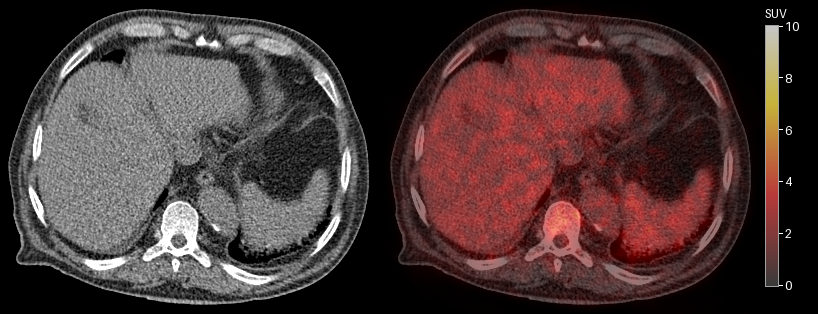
[18F]FDG PET/CT, axial slice; CT on the left, PET fused with CT on the right.
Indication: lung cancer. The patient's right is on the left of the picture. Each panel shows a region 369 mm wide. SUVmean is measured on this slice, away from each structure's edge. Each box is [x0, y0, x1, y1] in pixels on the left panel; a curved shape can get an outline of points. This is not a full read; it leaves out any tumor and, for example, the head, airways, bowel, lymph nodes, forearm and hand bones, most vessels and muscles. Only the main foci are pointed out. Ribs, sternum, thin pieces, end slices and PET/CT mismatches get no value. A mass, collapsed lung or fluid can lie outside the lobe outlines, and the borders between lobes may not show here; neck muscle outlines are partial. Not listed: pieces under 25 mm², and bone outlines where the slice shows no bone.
Abdominal level.
Outlined structures:
- Liver: [37, 52, 246, 246]; SUVmean 2.4
- Right middle lobe: [104, 52, 123, 62]
- Spleen: [242, 170, 327, 246]; SUVmean 2.6, similar to the liver
- Aorta: [199, 187, 238, 237]; SUVmean 2.1, similar to the liver
- Inferior vena cava: [173, 139, 201, 165]; SUVmean 1.9, below the liver
- Left deep back muscles: [179, 258, 233, 289]; SUVmean 0.9
- Right deep back muscles: [122, 256, 170, 280]; SUVmean 0.9
- Vertebrae (parts of two levels): [144, 201, 209, 266] and [173, 258, 178, 269]; SUVmean 3.2
- Right ribs: [60, 52, 87, 77] and [33, 126, 41, 160] and [30, 189, 46, 225] and [85, 256, 124, 269]
- Left ribs: [314, 75, 338, 105] and [341, 152, 349, 191] and [311, 216, 338, 255] and outline 221,263 229,264 250,275 264,276 265,278 267,276 269,279 260,283 247,282 230,274